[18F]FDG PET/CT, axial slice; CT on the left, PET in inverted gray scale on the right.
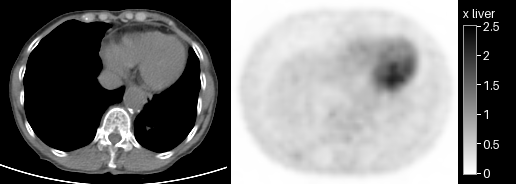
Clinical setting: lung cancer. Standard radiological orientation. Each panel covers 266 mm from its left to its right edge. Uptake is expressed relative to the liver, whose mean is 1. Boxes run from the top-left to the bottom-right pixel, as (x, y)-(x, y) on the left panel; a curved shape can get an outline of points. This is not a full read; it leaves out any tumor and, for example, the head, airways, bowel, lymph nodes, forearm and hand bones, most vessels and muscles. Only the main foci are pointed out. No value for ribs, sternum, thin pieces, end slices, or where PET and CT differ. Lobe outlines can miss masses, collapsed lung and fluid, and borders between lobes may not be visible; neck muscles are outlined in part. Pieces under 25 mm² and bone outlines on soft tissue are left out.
Thoracic level.
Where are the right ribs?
At (28, 39)-(39, 52) and (20, 67)-(24, 79) and (20, 91)-(23, 104) and (25, 122)-(33, 135) and (95, 130)-(101, 140) and (51, 149)-(66, 156).
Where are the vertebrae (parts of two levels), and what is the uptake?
At (98, 108)-(131, 150) and (109, 151)-(114, 167); mean uptake 0.6 times the liver's.
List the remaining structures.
Right ventricle: (113, 30)-(167, 67); mean uptake 0.8 times the liver's
Left upper lobe: (186, 50)-(199, 70)
Myocardium: outline (168, 36) (175, 36) (183, 42) (186, 64) (172, 84) (163, 89) (151, 89) (141, 81) (139, 65); peak uptake 2.2 times the liver's mean
Aorta: (125, 87)-(144, 111); mean uptake 0.6 times the liver's
Left ventricle: (150, 40)-(181, 79); mean uptake 1.3 times the liver's
Right deep back muscles: (71, 148)-(108, 166); mean uptake 0.3 times the liver's
Inferior vena cava: (99, 71)-(121, 89); mean uptake 0.6 times the liver's
Right atrium: (103, 51)-(126, 76)
Left deep back muscles: (117, 150)-(155, 169); mean uptake 0.4 times the liver's
Left lower lobe: (135, 69)-(200, 152); mean uptake 0.4 times the liver's
Left ribs: (193, 45)-(203, 59) and (200, 74)-(205, 89) and (197, 99)-(200, 113) and (187, 126)-(196, 141) and (129, 134)-(139, 146) and (157, 152)-(172, 158)
Right lower lobe: (23, 39)-(124, 150); mean uptake 0.4 times the liver's
Right middle lobe: (44, 21)-(109, 52); mean uptake 0.2 times the liver's